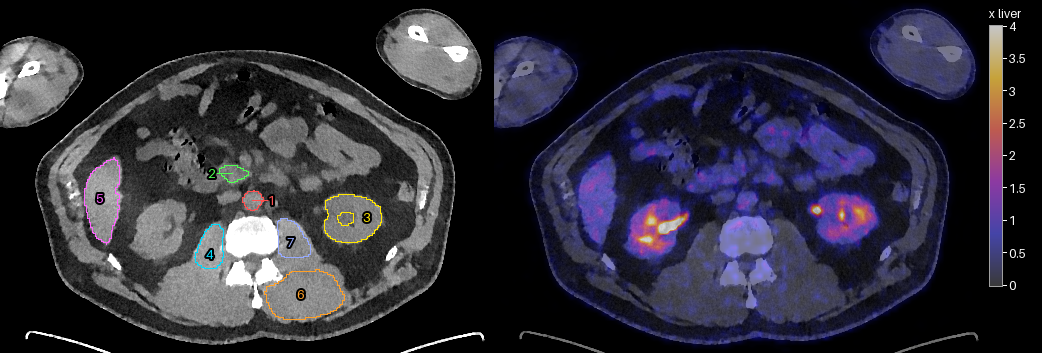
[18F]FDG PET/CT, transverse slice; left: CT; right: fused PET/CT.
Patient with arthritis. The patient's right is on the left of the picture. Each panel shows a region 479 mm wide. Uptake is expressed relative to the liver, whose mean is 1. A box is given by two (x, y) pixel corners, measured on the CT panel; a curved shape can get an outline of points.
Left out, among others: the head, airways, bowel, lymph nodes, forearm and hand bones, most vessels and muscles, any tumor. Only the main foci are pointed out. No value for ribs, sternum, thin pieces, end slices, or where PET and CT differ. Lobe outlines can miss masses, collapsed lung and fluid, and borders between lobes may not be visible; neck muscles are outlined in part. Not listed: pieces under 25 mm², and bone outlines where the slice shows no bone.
Abdomen.
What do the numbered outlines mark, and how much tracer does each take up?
1: aorta, mean uptake 1.0 times the liver's
2: pancreas, mean uptake 0.7 times the liver's
3: left kidney, mean uptake 1.6 times the liver's
4: right psoas, mean uptake 0.2 times the liver's
5: liver, here 1.0 times the whole liver's mean
6: left deep back muscles, mean uptake 0.2 times the liver's
7: left psoas, mean uptake 0.2 times the liver's
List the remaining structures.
Right kidney: (133, 199)-(186, 256); mean uptake 1.9 times the liver's
Inferior vena cava: (218, 191)-(240, 204)
Right deep back muscles: (161, 278)-(250, 324); mean uptake 0.2 times the liver's
Vertebrae (parts of two levels): (226, 217)-(281, 285) and (258, 268)-(271, 281) and (235, 271)-(248, 284) and (252, 292)-(261, 307); mean uptake 0.7 times the liver's
Right rib: (109, 254)-(120, 270)
Left rib: (386, 246)-(396, 259)
On PET there is increased uptake at (317, 205)-(329, 215), (343, 207)-(351, 221) and (359, 205)-(376, 223), in or next to the left kidney (highest among them: peak above 4 times the liver's mean, the top of the scale). On PET there is increased uptake at (142, 210)-(193, 249), in or next to the right kidney (peak above 4 times the liver's mean, the top of the scale).